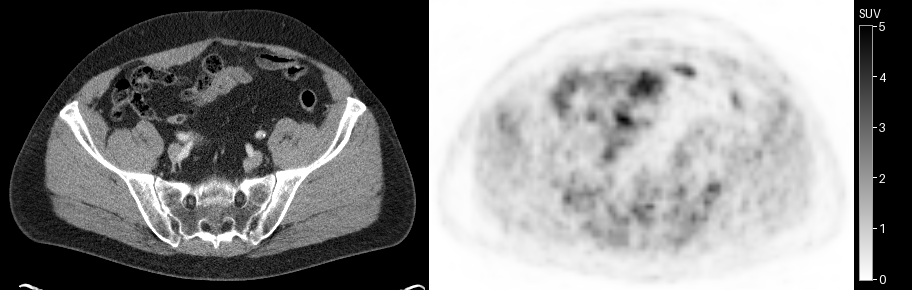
FDG PET/CT, axial view; left: CT; right: PET, darker meaning more uptake.
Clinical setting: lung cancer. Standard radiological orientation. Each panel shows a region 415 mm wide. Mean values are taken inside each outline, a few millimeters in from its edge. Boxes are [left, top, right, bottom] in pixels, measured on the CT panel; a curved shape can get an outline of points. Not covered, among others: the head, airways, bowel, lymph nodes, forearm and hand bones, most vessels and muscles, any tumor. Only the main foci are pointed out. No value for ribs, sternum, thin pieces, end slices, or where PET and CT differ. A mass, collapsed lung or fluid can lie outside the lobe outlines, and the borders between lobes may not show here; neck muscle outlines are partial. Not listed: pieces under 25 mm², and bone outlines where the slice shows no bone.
Pelvis.
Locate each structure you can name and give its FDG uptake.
| Structure | Location | Uptake |
|---|---|---|
| left iliac artery | [205, 57, 222, 71] and [256, 131, 266, 137] | - |
| right iliac artery | [176, 132, 187, 140] | - |
| left iliac vein | [248, 151, 263, 167] | - |
| right iliac vein | [167, 143, 180, 160] | - |
| left deep back muscles | [224, 242, 244, 254] | - |
| right deep back muscles | [182, 238, 210, 254] | SUVmean 1.3 |
| left gluteus maximus | outline 367,201 374,203 377,211 371,221 360,227 275,253 264,250 271,240 291,226 | SUVmean 0.7 |
| right gluteus maximus | outline 54,198 64,198 118,218 155,238 161,248 158,251 144,250 117,237 74,224 54,210 51,202 | SUVmean 0.8 |
| left gluteus medius | [288, 123, 378, 219] | SUVmean 1.0 |
| right gluteus medius | [45, 134, 137, 216] | SUVmean 0.9 |
| left gluteus minimus | [333, 132, 358, 162] | - |
| right gluteus minimus | outline 62,125 69,129 78,144 107,173 85,164 67,147 61,136 | SUVmean 1.3 |
| left iliopsoas | [268, 100, 344, 168] | SUVmean 0.9 |
| right iliopsoas | [84, 112, 161, 170] | SUVmean 1.0 |
| left ilium | outline 348,97 361,101 364,110 354,121 343,147 301,180 277,227 253,244 251,240 256,241 259,222 275,190 276,174 306,165 332,144 344,120 | SUVmean 1.8 |
| right ilium | outline 71,101 77,101 78,111 93,142 108,160 154,178 155,196 166,214 174,245 168,244 148,227 127,183 81,144 61,116 62,109 | SUVmean 1.7 |
| sacrum | [155, 177, 274, 248] | SUVmean 1.8 |
There is also increased uptake at [190, 118, 197, 121] (peak above SUV 5, the top of the scale), outside the named organs.